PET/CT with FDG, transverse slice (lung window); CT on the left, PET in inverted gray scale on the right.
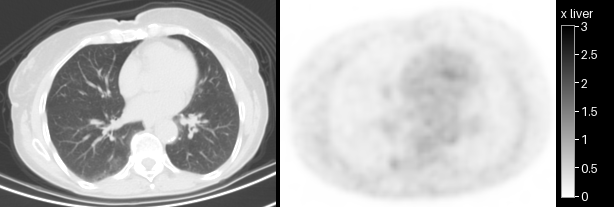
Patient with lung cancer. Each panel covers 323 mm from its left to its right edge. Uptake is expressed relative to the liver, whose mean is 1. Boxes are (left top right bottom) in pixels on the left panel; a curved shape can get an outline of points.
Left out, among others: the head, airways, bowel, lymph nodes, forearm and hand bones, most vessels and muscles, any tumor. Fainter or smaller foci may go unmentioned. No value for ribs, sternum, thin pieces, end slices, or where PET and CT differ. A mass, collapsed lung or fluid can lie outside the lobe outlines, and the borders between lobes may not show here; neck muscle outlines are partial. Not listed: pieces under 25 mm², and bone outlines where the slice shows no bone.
The slice passes through the chest.
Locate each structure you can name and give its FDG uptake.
The left lower lobe is at (165 99 239 173), mean uptake 0.3 times the liver's. Right lower lobe (46 103 144 181): mean uptake 0.3 times the liver's. Right middle lobe (45 40 141 111): mean uptake 0.2 times the liver's. Left upper lobe outline 177,34 190,37 212,51 226,74 234,98 206,100 194,107 186,107 194,93 199,68 185,44 168,36: mean uptake 0.2 times the liver's. The myocardium is at outline 177,53 189,55 196,66 194,87 184,99 181,96 190,75 184,62 180,62 169,75 158,74. Left atrium, (128 90 180 118), mean uptake 0.7 times the liver's. Right atrium (119 60 140 97): mean uptake 0.6 times the liver's. Left ventricle, (155 63 189 96), mean uptake 0.7 times the liver's. Right ventricle, (136 42 176 71), mean uptake 0.6 times the liver's. Aorta (155 119 177 141) and (144 78 150 89): mean uptake 0.7 times the liver's. The left deep back muscles are at (155 174 190 188), mean uptake 0.3 times the liver's. Right deep back muscles (113 176 147 190): mean uptake 0.4 times the liver's. The right scapula is at (32 139 49 159). Sternum: (122 29 146 40). Vertebrae (parts of two levels): (132 133 162 170) and (138 169 161 180). The right ribs are at (52 52 72 74) and (40 95 45 112) and (43 125 49 143) and (54 154 67 174) and (115 158 133 177) and (79 182 95 188). Left ribs: (196 38 208 46) and (227 72 235 90) and (239 104 244 121) and (232 139 240 160) and (163 157 174 170) and (202 171 219 179).